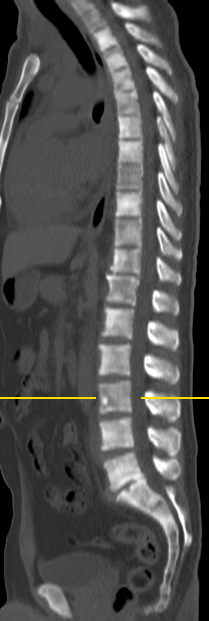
Sagittal CT along the spine; the yellow line, broken over the vertebra, marks the level of the next picture.
The line runs through the body of L3.
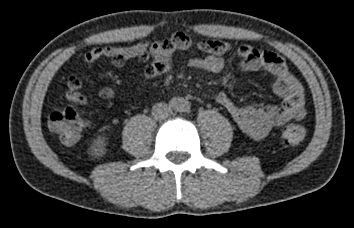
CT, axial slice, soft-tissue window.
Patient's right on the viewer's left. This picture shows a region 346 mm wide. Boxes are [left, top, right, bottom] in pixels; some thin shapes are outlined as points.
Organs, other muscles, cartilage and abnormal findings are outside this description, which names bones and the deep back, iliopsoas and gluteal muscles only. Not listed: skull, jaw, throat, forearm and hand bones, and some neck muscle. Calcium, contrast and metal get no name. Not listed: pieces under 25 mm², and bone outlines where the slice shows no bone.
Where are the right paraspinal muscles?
At [100, 170, 173, 208].
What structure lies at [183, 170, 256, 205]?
Left paraspinal muscles.
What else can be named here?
Right psoas muscle: [122, 115, 155, 156]
Left psoas muscle: [199, 110, 230, 156]
L3: outline 175,120 191,123 199,137 199,153 226,169 223,173 200,165 194,171 188,168 181,171 180,197 177,197 177,178 170,168 162,171 154,165 131,168 154,154 161,126